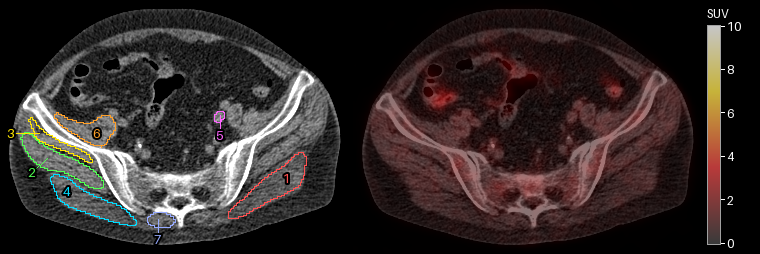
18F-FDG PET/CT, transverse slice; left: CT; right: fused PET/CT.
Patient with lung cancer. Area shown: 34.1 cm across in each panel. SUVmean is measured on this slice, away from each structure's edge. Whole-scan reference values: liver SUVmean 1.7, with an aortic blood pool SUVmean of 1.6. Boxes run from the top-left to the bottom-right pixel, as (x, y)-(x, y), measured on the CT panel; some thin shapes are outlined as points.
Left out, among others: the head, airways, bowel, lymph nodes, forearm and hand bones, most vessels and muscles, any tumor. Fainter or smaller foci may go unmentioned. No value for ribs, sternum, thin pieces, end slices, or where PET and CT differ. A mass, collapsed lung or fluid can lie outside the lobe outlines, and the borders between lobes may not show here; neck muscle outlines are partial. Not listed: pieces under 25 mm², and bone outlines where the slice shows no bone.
Pelvis.
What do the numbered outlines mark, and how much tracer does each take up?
1: left gluteus maximus, mean SUV 0.7
2: right gluteus medius, mean SUV 0.9
3: right gluteus minimus, mean SUV 0.9
4: right gluteus maximus, mean SUV 0.7
5: left iliac vein
6: right iliopsoas muscle, mean SUV 1.0
7: right paraspinal muscles, mean SUV 0.7
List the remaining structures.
Left iliac artery: (221, 100)-(227, 107)
Right iliac artery: (108, 109)-(116, 118)
Right iliac vein: (116, 117)-(126, 125)
Left paraspinal muscles: (190, 212)-(210, 225); mean SUV 0.7
Left gluteus medius: outline (313, 95) (320, 95) (324, 102) (324, 121) (320, 131) (256, 175) (254, 165) (265, 149) (304, 122); mean SUV 0.9
Left gluteus minimus: outline (304, 102) (307, 103) (306, 113) (300, 124) (277, 141) (261, 145) (262, 139) (283, 126); mean SUV 0.8
Left iliopsoas muscle: outline (290, 83) (292, 87) (281, 110) (255, 133) (242, 136) (228, 121) (224, 111) (227, 103) (240, 105) (244, 111) (263, 109) (275, 102); mean SUV 1.0
Left iliac bone: outline (301, 71) (312, 77) (312, 84) (301, 92) (292, 116) (255, 145) (246, 179) (235, 198) (225, 205) (228, 165) (234, 143) (255, 134) (282, 110); mean SUV 1.2
Right iliac bone: outline (33, 92) (38, 94) (62, 128) (90, 145) (116, 152) (132, 199) (132, 210) (116, 198) (92, 153) (60, 141) (45, 130) (32, 111) (25, 110) (24, 102); mean SUV 1.2
Sacrum: outline (227, 146) (232, 146) (233, 151) (227, 163) (226, 193) (213, 205) (187, 211) (181, 225) (169, 211) (151, 210) (131, 198) (124, 165) (117, 156) (119, 152) (130, 156) (139, 171) (155, 172) (159, 176) (184, 176) (212, 168) (219, 152); mean SUV 1.2